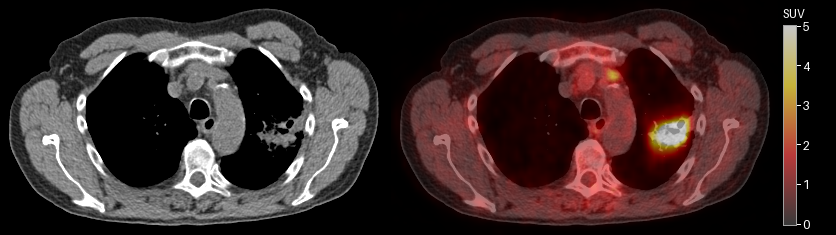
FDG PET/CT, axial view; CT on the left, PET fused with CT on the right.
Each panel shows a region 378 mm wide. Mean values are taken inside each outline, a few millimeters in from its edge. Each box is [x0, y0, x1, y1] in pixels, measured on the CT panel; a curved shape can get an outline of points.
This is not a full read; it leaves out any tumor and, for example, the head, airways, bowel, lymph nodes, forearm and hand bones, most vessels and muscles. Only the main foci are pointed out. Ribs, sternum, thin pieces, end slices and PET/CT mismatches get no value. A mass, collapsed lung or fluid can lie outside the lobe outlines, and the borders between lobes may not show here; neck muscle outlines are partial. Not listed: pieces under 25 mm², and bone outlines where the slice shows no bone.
Chest.
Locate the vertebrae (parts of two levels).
At [195, 140, 212, 158] and outline 190,143 196,143 206,159 211,157 209,178 225,188 229,196 214,190 193,196 183,188 173,187 186,176 184,151.
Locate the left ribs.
At [259, 47, 281, 67] and [300, 86, 310, 100] and [306, 115, 313, 134] and [285, 158, 302, 182] and [212, 165, 228, 186].
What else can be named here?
Aorta: [212, 92, 244, 154]; SUVmean 1.1
Right ribs: [102, 52, 124, 79] and [148, 54, 153, 60] and [77, 95, 85, 110] and [77, 117, 87, 133] and [88, 145, 105, 174]
Right deep back muscles: [156, 191, 191, 211]; SUVmean 1.1
Sternum: [167, 41, 222, 64]
Left deep back muscles: [200, 194, 231, 211]; SUVmean 1.4
Left lower lobe: [222, 158, 276, 188]
Right upper lobe: [86, 54, 196, 185]; SUVmean 0.4
Right scapula: outline 52,134 58,137 58,155 63,167 88,194 103,205 102,211 75,201 83,197 82,191 63,171 56,158 55,147 43,143 44,136
Left scapula: outline 334,119 343,119 347,125 337,131 337,143 328,163 311,180 309,185 311,196 294,204 294,200 302,193 308,181 328,158 335,141 332,127
Left upper lobe: [223, 51, 301, 176]; SUVmean 0.5
There is a focus of increased uptake in the left lung field, in or next to the left upper lobe (peak above SUV 5, the top of the scale), at [258, 116, 298, 151]. Focal uptake in the chest, left of the midline, at [217, 71, 226, 79]: peak SUV 3.3 in this picture.